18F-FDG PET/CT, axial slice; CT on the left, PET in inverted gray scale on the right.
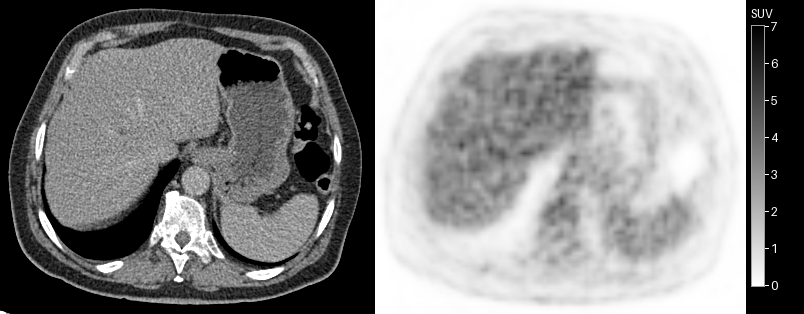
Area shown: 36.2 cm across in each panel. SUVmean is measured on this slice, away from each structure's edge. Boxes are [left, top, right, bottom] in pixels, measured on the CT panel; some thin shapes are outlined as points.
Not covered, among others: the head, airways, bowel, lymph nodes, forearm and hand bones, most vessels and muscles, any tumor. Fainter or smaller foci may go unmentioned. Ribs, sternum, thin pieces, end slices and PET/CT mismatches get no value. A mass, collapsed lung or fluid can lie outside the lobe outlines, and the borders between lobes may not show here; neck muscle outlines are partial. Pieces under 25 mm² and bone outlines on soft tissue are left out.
Level of the lung bases and upper abdomen.
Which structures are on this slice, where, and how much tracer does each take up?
Liver, [44, 38, 226, 225], SUVmean about 3.2. Left lower lobe: [214, 226, 254, 262]. The right lower lobe is at outline 174,162 177,162 176,171 160,192 150,231 126,255 102,259 80,255 60,238 47,216 46,208 61,226 78,232 100,231 117,225 134,213 151,191 158,175, SUVmean about 0.5. Spleen [220, 194, 317, 261]: SUVmean about 2.6. Stomach [197, 48, 294, 204]: SUVmean about 1.3; within 1 cm of its outline or inside it: peak SUV 4.6 in this picture. Aorta [181, 166, 210, 194]: SUVmean about 2.7. The inferior vena cava is at [152, 149, 170, 162]. The left deep back muscles are at [186, 259, 239, 287], SUVmean about 1.2. The right deep back muscles are at [121, 254, 173, 282], SUVmean about 1.1. The vertebrae (parts of two levels) are at [160, 194, 208, 261] and [167, 249, 188, 271], SUVmean about 3.0. Right ribs at [66, 68, 73, 76] and [35, 125, 45, 159] and [40, 211, 62, 248] and [152, 228, 160, 241] and [97, 262, 122, 271]. Left ribs at [334, 137, 340, 162] and [317, 202, 333, 236] and [204, 232, 222, 256] and [246, 268, 280, 279].